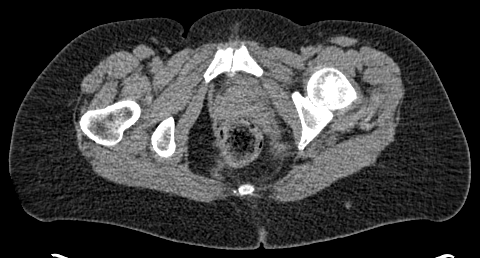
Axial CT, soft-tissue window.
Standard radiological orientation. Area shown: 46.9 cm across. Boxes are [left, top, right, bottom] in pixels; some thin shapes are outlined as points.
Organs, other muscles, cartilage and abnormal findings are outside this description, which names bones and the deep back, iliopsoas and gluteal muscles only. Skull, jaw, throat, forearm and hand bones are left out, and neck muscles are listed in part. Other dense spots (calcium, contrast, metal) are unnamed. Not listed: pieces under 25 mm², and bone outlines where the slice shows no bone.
The slice passes through the pelvis.
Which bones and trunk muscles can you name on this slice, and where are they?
On this slice:
- Left hip bone around the acetabulum: [292, 92, 331, 148]
- Left pubic bone: [233, 46, 261, 76]
- Right ischium: [152, 117, 174, 157]
- Right pubic bone: [204, 49, 231, 82]
- Coccyx or lowest sacrum: [238, 184, 261, 201]
- Left femur: [307, 68, 358, 110]
- Right femur: [81, 100, 140, 145]
- Left gluteus maximus: outline 383,126 391,127 391,140 371,162 298,199 286,200 278,196 279,184 310,158 335,144
- Right gluteus maximus: [85, 147, 220, 200]
- Left gluteus medius: [369, 118, 382, 128]
- Left iliopsoas: [316, 47, 351, 73]
- Right iliopsoas: [124, 75, 148, 97]